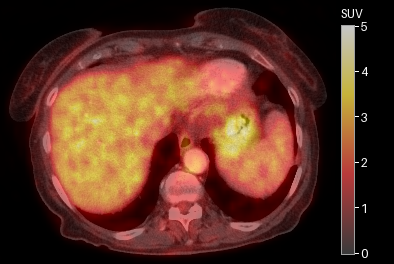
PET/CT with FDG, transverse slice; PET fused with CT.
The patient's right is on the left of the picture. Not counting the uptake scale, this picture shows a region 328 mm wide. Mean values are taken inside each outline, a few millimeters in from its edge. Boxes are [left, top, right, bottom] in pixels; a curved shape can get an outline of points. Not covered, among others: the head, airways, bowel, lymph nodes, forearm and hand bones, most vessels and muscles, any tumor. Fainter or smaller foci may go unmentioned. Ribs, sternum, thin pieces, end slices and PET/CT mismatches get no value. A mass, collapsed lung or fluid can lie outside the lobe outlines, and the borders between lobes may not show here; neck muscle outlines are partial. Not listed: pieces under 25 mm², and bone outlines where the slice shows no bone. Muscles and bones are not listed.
Level of the lung bases and upper abdomen.
On this slice:
Liver: [52, 59, 181, 212]; SUVmean 2.9
Left lower lobe: outline 203,141 213,146 214,169 228,188 251,198 265,199 273,195 294,166 293,178 281,202 254,220 235,218 223,211 205,186 211,161 202,148 and outline 268,73 276,76 290,98 294,131 286,107 272,102 264,92 259,92 263,76; SUVmean 0.7
Right lower lobe: outline 169,135 176,138 177,160 159,179 156,200 142,222 131,228 111,229 92,222 83,214 108,215 121,212 133,203 148,182 158,143; SUVmean 0.8
Spleen: [217, 112, 291, 194]; SUVmean 2.3
Stomach: [218, 107, 256, 149]; SUVmean 3.9
Myocardium: [232, 75, 248, 95]
Right ventricle: [180, 58, 244, 102]; SUVmean 1.8
Aorta: [183, 149, 207, 172]; SUVmean 2.5
Inferior vena cava: [148, 116, 168, 142]; SUVmean 2.1